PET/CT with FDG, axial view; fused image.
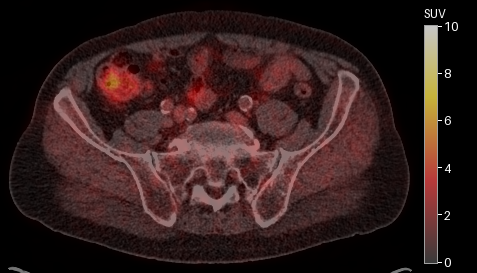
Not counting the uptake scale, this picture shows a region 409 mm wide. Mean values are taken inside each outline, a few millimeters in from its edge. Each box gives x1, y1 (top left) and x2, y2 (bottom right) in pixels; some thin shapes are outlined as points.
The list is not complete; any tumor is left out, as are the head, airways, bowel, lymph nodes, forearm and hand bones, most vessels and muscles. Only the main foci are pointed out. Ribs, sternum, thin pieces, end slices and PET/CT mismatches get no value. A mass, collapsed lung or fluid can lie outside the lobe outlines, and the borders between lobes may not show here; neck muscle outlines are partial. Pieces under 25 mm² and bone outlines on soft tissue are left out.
Pelvic level.
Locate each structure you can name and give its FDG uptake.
| Structure | Location | Uptake |
|---|---|---|
| left iliac artery | x1=238 y1=95 x2=252 y2=111 | - |
| right iliac artery | x1=161 y1=100 x2=172 y2=113 | - |
| left iliac vein | x1=226 y1=111 x2=246 y2=125 | - |
| right iliac vein | x1=173 y1=106 x2=186 y2=122 | - |
| left deep back muscles | x1=219 y1=208 x2=249 y2=233 | SUVmean 0.8 |
| right deep back muscles | x1=179 y1=206 x2=209 y2=233 | SUVmean 0.7 |
| left gluteus maximus | x1=283 y1=186 x2=362 y2=228 | SUVmean 0.7 |
| right gluteus maximus | x1=55 y1=185 x2=151 y2=234 | SUVmean 0.8 |
| left gluteus medius | x1=295 y1=103 x2=377 y2=196 | SUVmean 1.3 |
| right gluteus medius | x1=42 y1=121 x2=135 y2=197 | SUVmean 1.1 |
| right gluteus minimus | x1=62 y1=125 x2=80 y2=140 | - |
| left iliopsoas | x1=256 y1=85 x2=335 y2=148 | SUVmean 0.9 |
| right iliopsoas | x1=109 y1=111 x2=163 y2=151 and x1=82 y1=108 x2=105 y2=137 | SUVmean 0.8 |
| left ilium | outline 341,69 351,72 359,80 359,90 355,92 345,122 300,166 292,181 285,211 272,224 261,227 255,221 253,200 272,176 281,159 281,149 299,151 326,130 335,110 340,85 338,71 | SUVmean 1.1 |
| right ilium | outline 62,88 71,91 89,127 106,143 135,154 149,151 155,173 168,189 166,196 169,198 171,194 174,202 175,219 171,225 155,221 144,210 135,178 121,160 87,142 55,110 53,101 | SUVmean 1.1 |
| sacrum | x1=153 y1=140 x2=277 y2=202 and x1=190 y1=185 x2=238 y2=211 | SUVmean 1.2 |
| vertebra | x1=241 y1=126 x2=251 y2=136 | - |
There is also increased uptake at x1=105 y1=72 x2=122 y2=90 (peak SUV 5.8 in this picture), outside the named organs.